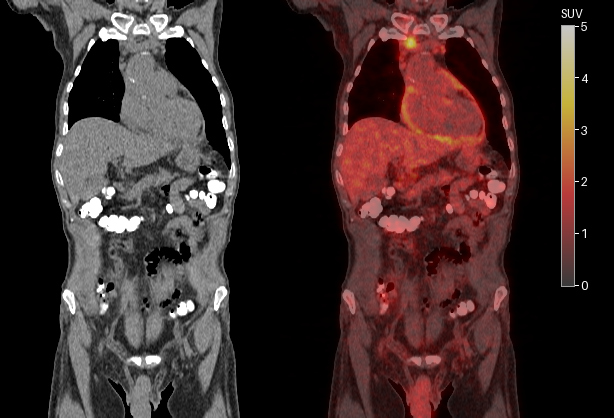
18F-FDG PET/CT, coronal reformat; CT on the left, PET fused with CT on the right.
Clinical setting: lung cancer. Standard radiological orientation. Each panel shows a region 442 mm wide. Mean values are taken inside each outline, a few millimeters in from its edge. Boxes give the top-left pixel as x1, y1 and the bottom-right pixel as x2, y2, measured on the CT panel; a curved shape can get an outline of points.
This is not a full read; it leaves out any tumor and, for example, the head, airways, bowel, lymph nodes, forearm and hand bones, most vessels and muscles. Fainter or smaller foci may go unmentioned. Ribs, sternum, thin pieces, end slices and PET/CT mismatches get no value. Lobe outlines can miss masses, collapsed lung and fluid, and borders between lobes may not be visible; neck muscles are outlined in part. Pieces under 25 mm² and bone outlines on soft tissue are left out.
The plane lies in the front part of the trunk.
Anatomy and uptake:
- Gallbladder: x1=80 y1=178 x2=102 y2=198; SUVmean 1.3
- Liver: x1=60 y1=118 x2=175 y2=205; SUVmean 1.7
- Left lower lobe: outline 221,133 224,133 228,146 229,168 223,152 209,141 209,139
- Right lower lobe: x1=68 y1=109 x2=96 y2=126
- Right middle lobe: x1=68 y1=86 x2=123 y2=121; SUVmean 0.4
- Left upper lobe: x1=165 y1=37 x2=223 y2=138; SUVmean 0.4
- Right upper lobe: x1=73 y1=39 x2=123 y2=89; SUVmean 0.4
- Pancreas: outline 160,169 178,172 178,175 175,175 168,183 160,183 157,186 149,185 143,188 140,194 132,200 124,198 129,187 144,176 155,174; SUVmean 1.5
- Stomach: x1=174 y1=148 x2=199 y2=170; SUVmean 1.3
- Myocardium: outline 172,96 192,99 202,112 201,130 195,138 174,136 164,130 158,123 155,112 159,112 182,135 193,135 196,132 199,125 197,111 192,104 187,102 168,104 166,99; SUVmean 1.2
- Right atrium: x1=120 y1=90 x2=149 y2=132; SUVmean 1.7
- Left ventricle: x1=155 y1=99 x2=198 y2=134; SUVmean 1.1
- Right ventricle: x1=146 y1=111 x2=170 y2=136; SUVmean 1.4
- Aorta: x1=130 y1=54 x2=159 y2=102; SUVmean 1.3
- Left external iliac or femoral artery: x1=183 y1=336 x2=190 y2=357
- Right external iliac or femoral artery: x1=99 y1=343 x2=102 y2=353
- Left femoral vein: x1=180 y1=349 x2=183 y2=359
- Portal and splenic vein: x1=111 y1=159 x2=117 y2=164
- Main pulmonary artery: x1=154 y1=71 x2=175 y2=95; SUVmean 1.6
- Left iliopsoas: x1=193 y1=304 x2=214 y2=353; SUVmean 0.6
- Right iliopsoas: x1=73 y1=313 x2=91 y2=350; SUVmean 0.6
- Left ilium: x1=214 y1=285 x2=226 y2=310; SUVmean 0.9
- Left pubic bone near the pubic tubercle: x1=146 y1=354 x2=159 y2=363
- Right ilium: x1=62 y1=289 x2=74 y2=314; SUVmean 1.1
- Right pubic bone near the pubic tubercle: x1=127 y1=356 x2=140 y2=365
- Left clavicle: x1=149 y1=15 x2=167 y2=31; SUVmean 1.1
- Right clavicle: x1=111 y1=13 x2=132 y2=33; SUVmean 1.2
- Sternum: x1=132 y1=26 x2=150 y2=33
- Right ribs: x1=99 y1=26 x2=125 y2=40 and x1=87 y1=39 x2=93 y2=50 and x1=74 y1=66 x2=79 y2=76 and x1=66 y1=82 x2=72 y2=91 and x1=64 y1=103 x2=67 y2=113 and x1=63 y1=124 x2=67 y2=134 and x1=56 y1=144 x2=61 y2=155 and x1=55 y1=171 x2=62 y2=183
- Left ribs: x1=159 y1=26 x2=182 y2=38 and x1=186 y1=37 x2=192 y2=46 and x1=202 y1=60 x2=206 y2=68 and x1=212 y1=77 x2=218 y2=85 and x1=219 y1=94 x2=224 y2=106 and x1=222 y1=116 x2=226 y2=128 and x1=227 y1=139 x2=232 y2=149 and x1=230 y1=163 x2=234 y2=175
There is a focus of increased uptake in the chest, near the midline (peak SUV 4.1 in this picture), at x1=124 y1=37 x2=135 y2=48.